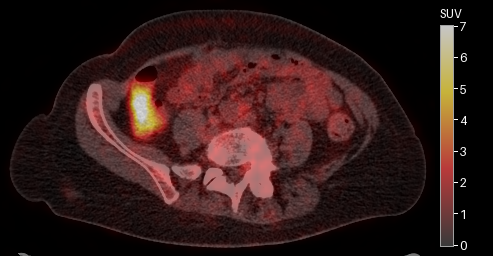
FDG PET/CT, transverse slice; PET fused with CT.
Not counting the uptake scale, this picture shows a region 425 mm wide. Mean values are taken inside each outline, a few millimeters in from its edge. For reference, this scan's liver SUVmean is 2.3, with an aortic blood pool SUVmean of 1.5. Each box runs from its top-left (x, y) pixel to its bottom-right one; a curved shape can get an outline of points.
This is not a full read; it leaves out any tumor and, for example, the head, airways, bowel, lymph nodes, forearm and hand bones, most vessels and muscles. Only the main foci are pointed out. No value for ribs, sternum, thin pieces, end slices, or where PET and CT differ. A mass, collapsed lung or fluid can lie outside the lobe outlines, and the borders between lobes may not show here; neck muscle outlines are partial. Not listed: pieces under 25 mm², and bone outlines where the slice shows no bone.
The slice passes through the pelvis.
| Structure | Location | Uptake |
|---|---|---|
| left iliac artery | (245, 112) to (257, 123) | - |
| right iliac artery | (207, 116) to (220, 126) | - |
| left iliac vein | (235, 118) to (247, 126) | - |
| right iliac vein | (204, 127) to (217, 138) | - |
| left deep back muscles | (244, 186) to (315, 223) | SUVmean about 0.7 |
| right deep back muscles | (179, 187) to (231, 215) | SUVmean about 0.8 |
| right gluteus medius | outline (78, 119) (111, 149) (151, 176) (157, 194) (116, 174) (91, 157) (76, 137) | SUVmean about 0.6 |
| left psoas | (279, 121) to (311, 161) | SUVmean about 1.0 |
| right psoas | (172, 110) to (206, 148) | SUVmean about 0.8 |
| right iliacus | outline (115, 127) (138, 144) (151, 145) (161, 150) (166, 158) (155, 160) (130, 148) (119, 137) | - |
| right ilium | outline (93, 82) (101, 84) (101, 108) (115, 135) (138, 155) (166, 165) (169, 181) (178, 192) (178, 197) (171, 203) (164, 200) (152, 175) (119, 151) (91, 123) (87, 92) | SUVmean about 1.5 |
| sacrum | (172, 164) to (201, 178) and (205, 169) to (220, 178) | SUVmean about 1.2 |
| vertebrae (parts of two levels) | (207, 129) to (277, 211) and (250, 182) to (266, 197) | SUVmean about 1.4 |
There is increased uptake outside the named organs at (131, 87) to (157, 132) (peak over SUV 7, where the scale ends).